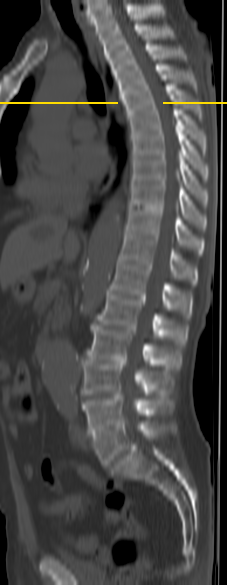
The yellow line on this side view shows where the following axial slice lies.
The slice is at T5.
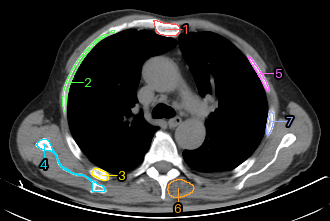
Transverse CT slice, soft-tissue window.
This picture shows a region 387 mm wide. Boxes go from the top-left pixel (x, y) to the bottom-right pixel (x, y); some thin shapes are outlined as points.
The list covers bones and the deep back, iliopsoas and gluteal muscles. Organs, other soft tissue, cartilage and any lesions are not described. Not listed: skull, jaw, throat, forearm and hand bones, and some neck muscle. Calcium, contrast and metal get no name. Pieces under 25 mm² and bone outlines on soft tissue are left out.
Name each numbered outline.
1: sternum
2: right 3rd rib
3: right 5th rib
4: right scapula
5: left 3rd rib
6: left deep back muscles
7: left 4th rib
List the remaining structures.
T5 vertebra: (149, 133) to (177, 163) and outline (147, 171) (157, 177) (167, 176) (176, 171) (178, 174) (166, 182) (164, 195) (162, 197) (162, 190) (159, 182) (154, 177) (150, 176)
Part of T6: (148, 168) to (157, 175) and (168, 169) to (175, 174)
Left 5th rib: (233, 159) to (253, 176)
Left 6th rib: (177, 159) to (182, 169)
Right 4th rib: (68, 137) to (80, 158)
Right 6th rib: (137, 156) to (149, 173)
Left scapula: outline (287, 134) (292, 134) (295, 138) (294, 140) (290, 144) (281, 147) (274, 160) (264, 169) (248, 176) (242, 185) (239, 188) (237, 187) (248, 174) (259, 171) (274, 158) (281, 140)
Right deep back muscles: (132, 178) to (159, 196)